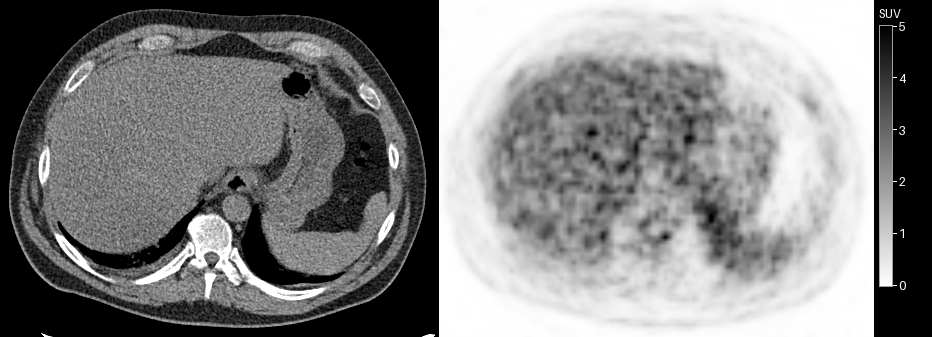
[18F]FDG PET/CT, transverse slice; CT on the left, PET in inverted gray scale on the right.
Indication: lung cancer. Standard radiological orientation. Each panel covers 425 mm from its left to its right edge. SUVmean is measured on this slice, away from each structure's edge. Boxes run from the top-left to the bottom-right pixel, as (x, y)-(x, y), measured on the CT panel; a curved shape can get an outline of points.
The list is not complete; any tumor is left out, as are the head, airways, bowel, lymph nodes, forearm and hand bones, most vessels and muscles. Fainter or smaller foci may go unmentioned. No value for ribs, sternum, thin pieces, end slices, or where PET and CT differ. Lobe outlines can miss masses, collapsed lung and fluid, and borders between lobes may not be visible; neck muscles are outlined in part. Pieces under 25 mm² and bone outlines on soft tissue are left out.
Lower chest and upper abdomen.
[{"structure": "liver", "location": "(50, 54)-(290, 252)", "uptake": "SUVmean 2.6"}, {"structure": "left lower lobe", "location": "outline (254, 210) (257, 238) (274, 264) (306, 277) (336, 276) (330, 280) (296, 284) (272, 283) (261, 278) (252, 269) (243, 250) (243, 239)", "uptake": "SUVmean 0.8"}, {"structure": "right lower lobe", "location": "outline (194, 210) (197, 210) (196, 213) (188, 220) (180, 238) (171, 247) (160, 253) (161, 249) (167, 247) (174, 228) (183, 217) and (60, 227)-(105, 263) and (107, 256)-(124, 266) and (145, 248)-(157, 260)"}, {"structure": "spleen", "location": "(263, 193)-(385, 273)", "uptake": "SUVmean 2.4"}, {"structure": "stomach", "location": "(264, 70)-(345, 230)", "uptake": "SUVmean 1.9; in or next to it: peak above SUV 5, the top of the scale"}, {"structure": "aorta", "location": "(223, 194)-(251, 221)", "uptake": "SUVmean 1.6"}, {"structure": "inferior vena cava", "location": "(192, 168)-(210, 186)"}, {"structure": "left deep back muscles", "location": "(212, 277)-(268, 309)", "uptake": "SUVmean 0.6"}, {"structure": "right deep back muscles", "location": "(144, 273)-(203, 300)", "uptake": "SUVmean 0.8"}, {"structure": "vertebrae (parts of two levels)", "location": "(189, 214)-(240, 284) and (204, 273)-(216, 295)", "uptake": "SUVmean 2.5"}, {"structure": "right ribs", "location": "(64, 69)-(85, 92) and (40, 150)-(48, 186) and outline (57, 234) (80, 254) (95, 273) (114, 281) (104, 280) (80, 266) (61, 247) and outline (189, 243) (193, 247) (193, 253) (175, 271) (146, 283) (129, 282) (160, 270) (175, 259)"}, {"structure": "left ribs", "location": "(361, 90)-(379, 109) and (389, 145)-(397, 169) and (377, 213)-(393, 244) and outline (233, 249) (247, 271) (278, 290) (322, 290) (296, 300) (267, 293) (242, 276) (230, 258)"}]